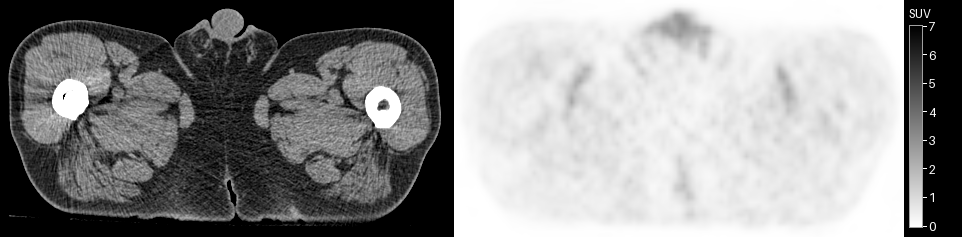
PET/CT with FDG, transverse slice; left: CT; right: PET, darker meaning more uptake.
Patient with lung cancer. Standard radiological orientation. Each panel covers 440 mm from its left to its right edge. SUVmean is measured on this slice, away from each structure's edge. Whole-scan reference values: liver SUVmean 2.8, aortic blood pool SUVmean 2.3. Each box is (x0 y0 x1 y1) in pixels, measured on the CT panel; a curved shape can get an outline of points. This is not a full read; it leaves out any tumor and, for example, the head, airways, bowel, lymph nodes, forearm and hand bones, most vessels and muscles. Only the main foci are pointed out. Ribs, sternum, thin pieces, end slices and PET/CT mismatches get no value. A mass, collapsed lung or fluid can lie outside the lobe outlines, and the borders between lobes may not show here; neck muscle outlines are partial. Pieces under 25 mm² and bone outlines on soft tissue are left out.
Upper thighs.
Outlined structures:
- Left gluteus maximus: (345 170 367 190)
- Right gluteus maximus: (73 150 132 195); SUVmean 0.6
- Left femur: (365 86 400 128); SUVmean 0.8
- Right femur: (52 79 88 120); SUVmean 0.6